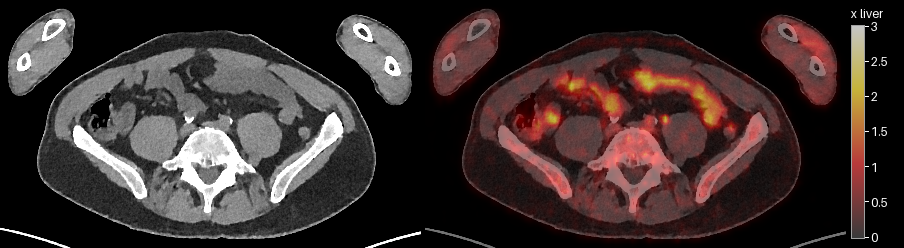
[18F]FDG PET/CT, axial slice; left: CT; right: fused PET/CT.
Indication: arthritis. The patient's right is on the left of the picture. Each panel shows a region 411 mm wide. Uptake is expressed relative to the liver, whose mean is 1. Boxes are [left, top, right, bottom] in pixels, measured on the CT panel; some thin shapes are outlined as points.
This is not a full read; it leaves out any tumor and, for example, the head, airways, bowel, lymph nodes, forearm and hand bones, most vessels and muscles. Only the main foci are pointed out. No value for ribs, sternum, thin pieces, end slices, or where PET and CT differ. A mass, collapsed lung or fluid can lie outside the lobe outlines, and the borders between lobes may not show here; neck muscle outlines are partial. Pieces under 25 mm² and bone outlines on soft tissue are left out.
Lower abdomen, at the iliac crests.
The left iliac artery is at [219, 115, 232, 125]. Right iliac artery: [183, 111, 196, 122]. The left iliac vein is at [203, 120, 229, 131]. Right iliac vein at [180, 123, 192, 136]. Left deep back muscles, [216, 188, 265, 222], mean uptake 0.3 times the liver's. The right deep back muscles are at [150, 180, 201, 219], mean uptake 0.3 times the liver's. The left gluteus medius is at outline 330,147 332,154 326,165 306,182 291,188 294,178, mean uptake 0.3 times the liver's. Right gluteus medius: outline 88,157 96,158 112,167 121,175 124,185 113,182 94,168 89,163. Left psoas [237, 115, 278, 157]: mean uptake 0.3 times the liver's. Right psoas [131, 117, 176, 159]: mean uptake 0.3 times the liver's. Left ilium, outline 332,111 342,120 343,132 297,172 286,186 283,198 272,204 270,192 278,174 315,144 324,120, mean uptake 0.7 times the liver's. Right ilium, outline 75,123 106,153 139,174 147,189 144,199 135,198 131,186 111,165 72,141 71,131, mean uptake 0.7 times the liver's. The vertebra is at [163, 129, 253, 211], mean uptake 0.8 times the liver's.
There is also increased uptake at [215, 76, 228, 87] and [124, 115, 130, 121] (highest among them: peak uptake 2.4 times the liver's mean), outside the named organs.